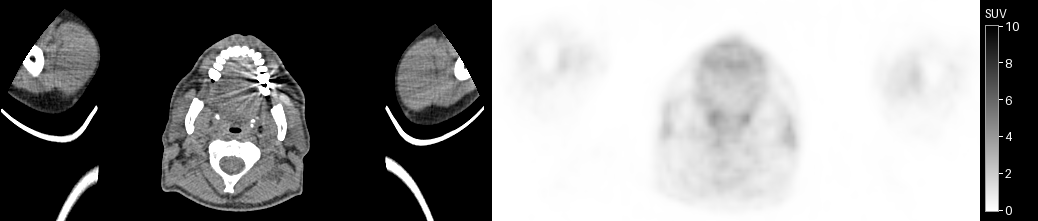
PET/CT with FDG, transverse slice; CT on the left, PET in inverted gray scale on the right.
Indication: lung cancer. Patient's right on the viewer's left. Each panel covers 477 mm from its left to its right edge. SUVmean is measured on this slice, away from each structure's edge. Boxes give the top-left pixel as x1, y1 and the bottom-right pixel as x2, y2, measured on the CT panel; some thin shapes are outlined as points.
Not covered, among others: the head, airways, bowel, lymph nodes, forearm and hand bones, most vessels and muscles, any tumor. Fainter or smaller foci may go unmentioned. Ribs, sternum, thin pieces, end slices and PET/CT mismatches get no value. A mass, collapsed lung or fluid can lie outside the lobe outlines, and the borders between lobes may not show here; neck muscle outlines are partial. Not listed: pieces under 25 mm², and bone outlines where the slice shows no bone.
Level of the upper cervical spine.
Structures:
- Left humerus: x1=454 y1=60 x2=469 y2=80
- Right humerus: x1=23 y1=46 x2=43 y2=76; mean SUV 0.8
- Cervical vertebra: x1=209 y1=141 x2=259 y2=192; mean SUV 1.6
Focal uptake at the level of the upper neck, near the midline, in front of the spine, at x1=215 y1=109 x2=235 y2=134: SUV up to 4.2 here. There is a focus of increased uptake at the level of the upper neck, left of the midline, in front of the spine (SUV up to 3.8 here), at x1=246 y1=112 x2=258 y2=126. There is a focus of increased uptake at the level of the upper neck, over 4 cm in front of the spine, near the midline (SUV up to 3.5 here), at x1=212 y1=57 x2=258 y2=73. A focus of increased uptake lies at the level of the upper neck, over 4 cm in front of the spine, near the midline, at x1=229 y1=44 x2=244 y2=48; SUV up to 3.0 here. There is a focus of increased uptake at the level of the upper neck, over 4 cm in front of the spine, left of the midline (SUV up to 2.8 here), at x1=262 y1=56 x2=268 y2=62.